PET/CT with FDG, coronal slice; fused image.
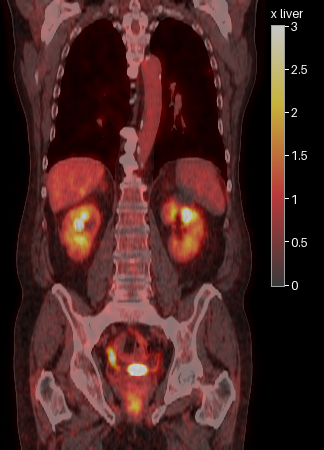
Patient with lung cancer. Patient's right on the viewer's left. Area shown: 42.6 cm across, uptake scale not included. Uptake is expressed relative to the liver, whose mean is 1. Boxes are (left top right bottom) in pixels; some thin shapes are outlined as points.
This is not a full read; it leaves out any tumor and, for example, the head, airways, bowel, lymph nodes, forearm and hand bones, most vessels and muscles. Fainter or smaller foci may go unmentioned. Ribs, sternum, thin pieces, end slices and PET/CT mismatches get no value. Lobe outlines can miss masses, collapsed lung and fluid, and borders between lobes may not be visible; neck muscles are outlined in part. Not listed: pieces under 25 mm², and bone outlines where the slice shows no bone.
The plane lies in the back part of the trunk.
The right adrenal gland is at (100 181 105 193). Urinary bladder: (138 366 149 371) and (125 366 130 371). Left kidney, (160 194 202 261), mean uptake 1.6 times the liver's. Right kidney, (59 203 99 258), mean uptake 1.6 times the liver's. Liver, (48 159 103 211), mean uptake on this slice 1.0 times the whole liver's mean. The left lower lobe is at (153 66 225 180), mean uptake 0.2 times the liver's. The right lower lobe is at (48 66 128 174), mean uptake 0.2 times the liver's. Left upper lobe (151 19 214 86): mean uptake 0.2 times the liver's. Right upper lobe, (62 19 125 90), mean uptake 0.2 times the liver's. The spleen is at (176 159 224 215), mean uptake 0.7 times the liver's. Aorta, (138 56 161 168), mean uptake 0.8 times the liver's. Left deep back muscles (141 0 158 11): mean uptake 0.4 times the liver's. Right deep back muscles (111 0 128 15): mean uptake 0.5 times the liver's. Left gluteus medius, (207 300 235 374), mean uptake 0.3 times the liver's. Right gluteus medius, (34 297 60 374), mean uptake 0.3 times the liver's. The left gluteus minimus is at (195 325 213 374), mean uptake 0.3 times the liver's. The right gluteus minimus is at (52 325 72 371), mean uptake 0.4 times the liver's. The left psoas is at outline 150,216 153,219 162,249 176,278 177,299 180,303 182,300 189,300 191,303 192,311 187,318 179,318 177,303 172,302 171,305 168,305 158,293 153,271 154,253 149,243 151,233, mean uptake 0.3 times the liver's. Right psoas, (88 228 112 299), mean uptake 0.3 times the liver's. Right iliopsoas at (73 297 86 315). Left ilium, acetabulum and ischium, outline 203,284 212,284 220,294 220,299 219,296 213,296 209,300 195,334 196,355 200,362 202,374 199,374 198,377 191,377 188,374 184,378 185,381 190,381 192,384 189,393 184,393 183,396 177,396 176,399 168,402 158,421 153,424 153,409 156,409 157,406 165,405 164,397 169,380 169,372 174,361 175,347 169,336 171,319 174,319 175,322 187,322 191,318 194,311 195,297, mean uptake 0.4 times the liver's. The right ilium, acetabulum and ischium are at outline 53,284 61,284 66,293 69,294 72,308 77,312 77,315 82,316 83,319 85,316 88,319 88,327 95,341 92,344 90,355 99,375 105,405 113,412 113,424 110,424 103,415 100,415 100,412 89,402 86,394 80,390 80,387 71,377 70,362 74,352 73,331 67,316 64,315 59,300 51,293, mean uptake 0.5 times the liver's. The sacrum is at (89 300 169 340), mean uptake 0.5 times the liver's. Left femur (180 369 234 427): mean uptake 0.3 times the liver's. Right femur (36 372 70 427): mean uptake 0.3 times the liver's. Left scapula, (193 0 231 40), mean uptake 0.4 times the liver's. Right scapula (41 0 78 46): mean uptake 0.4 times the liver's. The vertebrae (parts of 11 levels) are at (130 0 140 8) and (111 6 117 15) and (152 6 160 15) and (123 12 147 21) and (122 22 147 40) and (127 41 145 58) and (130 56 141 68) and (125 166 140 183) and (119 184 146 205) and (116 209 147 227) and (114 234 149 255) and (114 259 150 280) and (109 281 152 302), mean uptake 0.6 times the liver's. The right ribs are at (112 22 121 30) and (70 28 80 40) and (123 37 124 43) and (62 47 68 58) and (57 66 63 77) and (53 87 59 96) and (51 106 57 118) and (51 128 54 140) and (43 156 47 168) and (42 187 45 196) and (43 219 45 227). Left ribs: (166 9 181 18) and (149 22 157 27) and (193 25 202 33) and (147 37 148 43) and (204 41 212 49) and (210 59 216 68) and (215 78 220 86) and (217 97 221 108) and (218 119 222 133) and (225 150 229 161) and (227 181 231 190).
Increased uptake in or close to the urinary bladder lies at (128 366 146 374); peak above 3 times the liver's mean, the top of the scale. On PET there is increased uptake at (172 209 174 215) and (182 209 195 224), in or next to the left kidney (highest among them: peak above 3 times the liver's mean, the top of the scale). On PET there is increased uptake at (74 212 88 230) and (74 237 85 243), in or next to the right kidney (highest among them: peak above 3 times the liver's mean, the top of the scale).
There is increased uptake at (108 350 115 365) (peak above 3 times the liver's mean, the top of the scale).